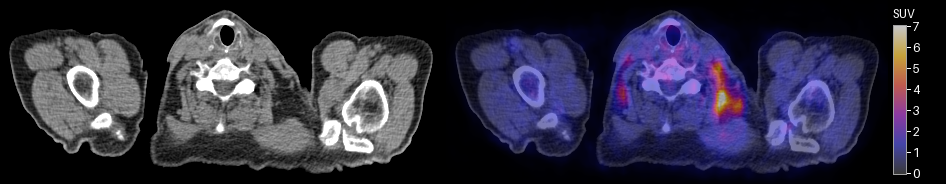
PET/CT with FDG, axial slice; left: CT; right: fused PET/CT.
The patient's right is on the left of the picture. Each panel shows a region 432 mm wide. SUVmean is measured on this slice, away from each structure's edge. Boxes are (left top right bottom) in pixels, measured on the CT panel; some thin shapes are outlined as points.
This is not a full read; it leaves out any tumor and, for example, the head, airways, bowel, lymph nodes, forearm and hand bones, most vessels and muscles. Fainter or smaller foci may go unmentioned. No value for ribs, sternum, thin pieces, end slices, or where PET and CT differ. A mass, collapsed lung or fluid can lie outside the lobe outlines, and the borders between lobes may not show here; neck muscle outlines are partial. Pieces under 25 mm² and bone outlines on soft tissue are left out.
Lower neck.
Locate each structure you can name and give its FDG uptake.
Structures:
- Left thyroid lobe: (242 42 250 55)
- Left deep back muscles (part): (228 103 254 126); SUVmean 1.2
- Right deep back muscles (part): (190 101 214 123); SUVmean 0.9
- Left clavicle: (320 119 341 145); SUVmean 1.2
- Left humerus: (342 80 388 135); SUVmean 1.0
- Right humerus: (67 65 99 107); SUVmean 1.4
- Left scapula: (341 127 372 152); SUVmean 0.6
- Right scapula: (91 113 111 128)
- Cervical vertebrae (parts of two levels): (192 59 248 93) and (236 80 254 92); SUVmean 2.0
An area of increased uptake lies in the lower neck, far left of the midline, covering (263 60 297 118); peak above SUV 7, the top of the scale. A focus of increased uptake lies in the lower neck, far right of the midline, at (171 83 180 103); peak SUV 3.9 in this picture. A focus of increased uptake lies in the lower neck, far right of the midline, at (179 56 185 64); peak SUV 3.1 in this picture.